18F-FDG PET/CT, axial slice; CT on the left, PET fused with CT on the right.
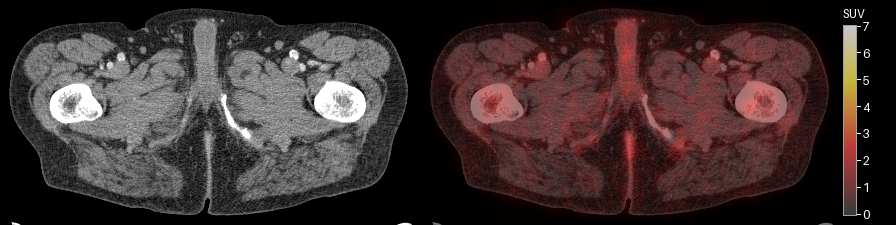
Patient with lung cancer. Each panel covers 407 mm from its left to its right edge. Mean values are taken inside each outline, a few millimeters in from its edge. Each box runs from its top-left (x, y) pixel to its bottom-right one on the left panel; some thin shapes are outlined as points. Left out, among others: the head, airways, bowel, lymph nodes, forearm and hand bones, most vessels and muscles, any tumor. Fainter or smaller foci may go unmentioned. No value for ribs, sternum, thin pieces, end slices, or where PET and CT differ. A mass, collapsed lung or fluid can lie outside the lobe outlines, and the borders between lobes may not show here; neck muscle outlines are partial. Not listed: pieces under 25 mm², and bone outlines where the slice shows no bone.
Pelvic level.
[{"structure": "left gluteus maximus", "location": "(240, 137) to (358, 197)", "uptake": "SUVmean 0.6"}, {"structure": "right gluteus maximus", "location": "(70, 138) to (179, 194)", "uptake": "SUVmean 0.6"}, {"structure": "left iliopsoas", "location": "(310, 72) to (329, 88)"}, {"structure": "left inferior pubic (ischiopubic) ramus and ischium", "location": "outline (220, 93) (226, 95) (226, 103) (233, 120) (240, 127) (246, 129) (252, 139) (245, 139) (228, 123) (224, 106) (220, 100)"}, {"structure": "left femur", "location": "(314, 81) to (365, 122)", "uptake": "SUVmean 1.5"}, {"structure": "right femur", "location": "(49, 83) to (101, 123)", "uptake": "SUVmean 1.4"}]